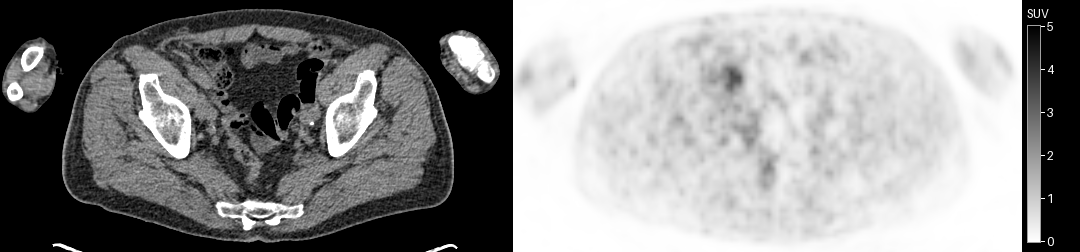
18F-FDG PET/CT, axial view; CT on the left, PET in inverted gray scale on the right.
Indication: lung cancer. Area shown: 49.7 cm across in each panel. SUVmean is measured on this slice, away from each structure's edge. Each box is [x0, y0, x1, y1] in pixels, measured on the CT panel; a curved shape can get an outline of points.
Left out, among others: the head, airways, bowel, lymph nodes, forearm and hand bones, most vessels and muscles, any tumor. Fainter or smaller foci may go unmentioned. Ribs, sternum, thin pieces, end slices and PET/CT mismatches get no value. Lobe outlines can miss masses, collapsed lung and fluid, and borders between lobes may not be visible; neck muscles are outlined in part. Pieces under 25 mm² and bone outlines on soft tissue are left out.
Pelvic level.
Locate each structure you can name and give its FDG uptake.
Outlined structures:
- Right external iliac artery: [188, 66, 208, 88] and [201, 96, 210, 106]
- Left external iliac vein: [303, 107, 317, 122]
- Right external iliac vein: [197, 103, 216, 120]
- Left gluteus maximus: [304, 158, 420, 223]; SUVmean 0.6
- Right gluteus maximus: outline 89,147 129,163 163,170 191,184 213,204 216,222 208,225 179,209 104,185 92,171 87,152; SUVmean 0.6
- Left gluteus medius: [357, 72, 430, 162]; SUVmean 0.8
- Right gluteus medius: [83, 83, 131, 157]; SUVmean 0.7
- Left gluteus minimus: outline 388,69 396,73 393,112 385,128 370,142 360,145 361,138 380,111 381,78; SUVmean 0.7
- Right gluteus minimus: outline 120,75 128,81 131,105 137,118 154,136 159,148 138,138 117,114 114,86; SUVmean 0.7
- Left iliopsoas: [318, 47, 382, 102]; SUVmean 0.6
- Right iliopsoas: [132, 52, 194, 103]; SUVmean 0.7
- Left ilium: [326, 70, 376, 155]; SUVmean 0.9
- Right ilium: [140, 73, 190, 157]; SUVmean 1.0
- Sacrum: [217, 201, 302, 229]; SUVmean 0.8